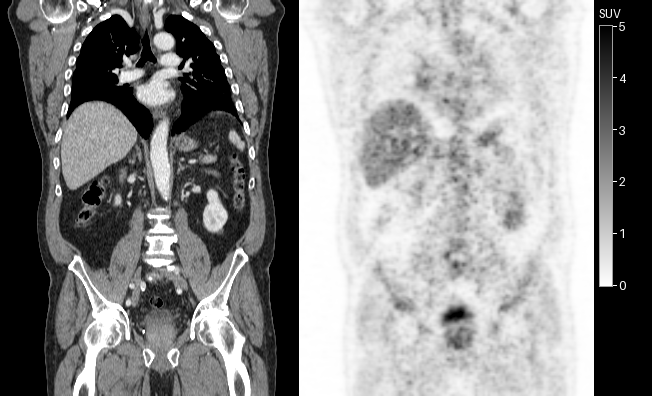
[18F]FDG PET/CT, coronal slice; CT on the left, PET in inverted gray scale on the right.
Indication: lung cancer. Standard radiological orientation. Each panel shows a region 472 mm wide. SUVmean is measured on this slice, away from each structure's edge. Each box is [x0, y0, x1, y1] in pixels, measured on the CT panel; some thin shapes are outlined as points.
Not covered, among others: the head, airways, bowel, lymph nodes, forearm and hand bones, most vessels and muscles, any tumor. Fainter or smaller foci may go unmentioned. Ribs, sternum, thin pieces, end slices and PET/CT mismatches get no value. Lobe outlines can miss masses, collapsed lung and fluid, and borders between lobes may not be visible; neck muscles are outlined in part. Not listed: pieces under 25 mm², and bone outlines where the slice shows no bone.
The plane lies in the middle of the trunk.
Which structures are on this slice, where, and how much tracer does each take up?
Outlined structures:
Left adrenal: [177, 161, 187, 172]
Right adrenal: [129, 145, 141, 164]
Bladder: [145, 310, 171, 326]; peak above the display maximum of SUV 5
Left kidney: [202, 188, 227, 232]; mean SUV 2.1, similar to the liver
Right kidney: [112, 193, 121, 205]
Liver: [61, 103, 136, 189]; mean SUV 2.1
Lower lobe of the left lung: [172, 81, 238, 134]; mean SUV 0.6, well below the liver
Lower lobe of the right lung: outline 73,86 104,86 111,90 121,90 125,94 130,92 130,95 135,99 135,108 138,109 141,115 144,115 143,111 145,109 150,114 152,125 146,138 141,136 129,118 114,102 107,102 105,98 83,100 67,115; mean SUV 0.5, well below the liver
Middle lobe of the right lung: [84, 79, 116, 89]
Upper lobe of the left lung: [164, 15, 228, 91] and [180, 75, 185, 80]; mean SUV 0.6, well below the liver
Upper lobe of the right lung: [72, 15, 138, 87]; mean SUV 0.5, well below the liver
Pancreas: [201, 156, 216, 164]
Spleen: [228, 129, 244, 151]
Stomach with its contents: [177, 137, 195, 151]; mean SUV 2.0, similar to the liver
Left atrium: [138, 79, 170, 104]; mean SUV 1.5, below the liver
Aorta: [149, 118, 169, 198] and [153, 34, 172, 48]; mean SUV 1.9, similar to the liver
Left iliac artery: [171, 267, 177, 269]
Right iliac artery: [126, 298, 130, 305] and [129, 282, 133, 288]
Left iliac vein: [171, 272, 187, 288] and [161, 268, 168, 275]; mean SUV 1.4, below the liver
Right iliac vein: [131, 267, 140, 305]; mean SUV 1.0, below the liver
Portal or splenic vein: [189, 160, 195, 164]
Pulmonary artery: [161, 54, 179, 67] and [120, 71, 140, 82]; mean SUV 1.5, below the liver
Left gluteus medius: [239, 265, 259, 324]; mean SUV 1.0
Right gluteus medius: [54, 276, 74, 335]; mean SUV 0.9
Left gluteus minimus: [229, 278, 244, 327]; mean SUV 0.9
Right gluteus minimus: [74, 276, 88, 326]; mean SUV 0.8
Left iliopsoas muscle: [176, 208, 231, 297]; mean SUV 1.1
Right iliopsoas muscle: [86, 210, 142, 303]; mean SUV 1.0
Left iliac bone and acetabulum: outline 236,248 241,248 246,255 246,260 238,268 230,283 226,303 224,304 227,314 224,315 224,318 221,316 208,316 201,324 197,324 193,328 193,339 191,339 190,328 194,310 202,298 210,295 224,281; mean SUV 1.4
Left pubis: [167, 347, 179, 367]; mean SUV 1.2
Right iliac bone and acetabulum: outline 74,255 79,255 81,264 85,268 90,281 100,294 107,300 118,304 126,313 128,327 130,328 128,339 126,339 123,327 117,326 111,320 96,320 93,316 92,304 84,283 68,267; mean SUV 1.5
Right pubis: [143, 349, 153, 367]; mean SUV 1.3
Left clavicle: [191, 0, 200, 7]
Right clavicle: [87, 0, 99, 7]
Left femur: [198, 313, 249, 395]; mean SUV 0.8
Right femur: [73, 317, 121, 395]; mean SUV 0.7
Left humerus: [216, 0, 248, 20]; mean SUV 0.5
Right humerus: [40, 0, 72, 23]; mean SUV 0.6
Left scapula: [203, 0, 211, 10] and [227, 21, 235, 22]
Right scapula: [76, 0, 85, 10]
Vertebrae (parts of five levels): [144, 0, 151, 3] and [156, 208, 161, 209] and [148, 214, 172, 232] and [145, 236, 176, 254] and [145, 259, 171, 266]; mean SUV 1.7
Right ribs: [100, 13, 110, 20] and [82, 26, 91, 35] and [74, 43, 80, 50] and [68, 56, 74, 65] and [65, 69, 70, 80] and [64, 84, 69, 95] and [61, 103, 67, 115] and [56, 129, 60, 142] and [53, 158, 58, 168] and [56, 184, 60, 194]
Left ribs: [182, 11, 191, 20] and [200, 26, 210, 35] and [214, 41, 221, 48] and [220, 54, 226, 63] and [225, 68, 231, 78] and [231, 84, 238, 93] and [236, 101, 242, 112] and [243, 122, 248, 134] and [249, 146, 254, 159] and [249, 176, 252, 187]